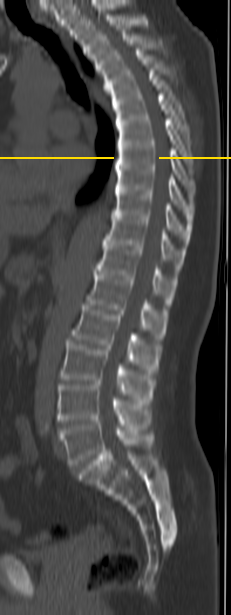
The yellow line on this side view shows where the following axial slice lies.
The line crosses the T8 vertebral body.
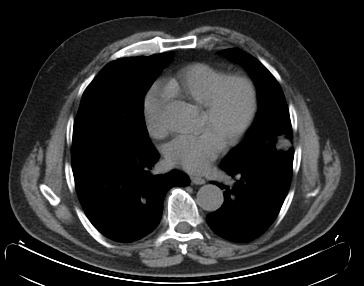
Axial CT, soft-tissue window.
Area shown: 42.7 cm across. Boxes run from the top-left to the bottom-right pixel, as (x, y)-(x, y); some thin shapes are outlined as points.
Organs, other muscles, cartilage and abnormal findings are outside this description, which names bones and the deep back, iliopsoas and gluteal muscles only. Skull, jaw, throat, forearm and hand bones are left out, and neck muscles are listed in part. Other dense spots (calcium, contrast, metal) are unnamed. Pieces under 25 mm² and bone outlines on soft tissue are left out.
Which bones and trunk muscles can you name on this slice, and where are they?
The part of T7 is at (180, 244)-(185, 253). The T8 vertebra is at (156, 190)-(202, 243). Left 5th rib: (260, 58)-(280, 81). Left 6th rib: (290, 106)-(296, 130). Left 7th rib: (293, 149)-(300, 172). Left 8th rib at (280, 192)-(292, 216). The right 5th rib is at (79, 75)-(93, 95). Right 6th rib at (67, 118)-(72, 144). Right 7th rib: (66, 165)-(74, 192). Right 8th rib: outline (77, 211) (85, 217) (102, 239) (111, 247) (99, 242) (87, 230). Sternum: (159, 35)-(197, 50). Left scapula: (309, 191)-(316, 195). Right scapula at (40, 185)-(58, 204). The left deep back muscles are at (189, 241)-(225, 257). The right deep back muscles are at (145, 240)-(178, 258).